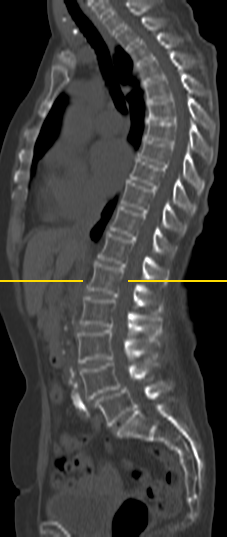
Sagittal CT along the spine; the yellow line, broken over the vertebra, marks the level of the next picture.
The line crosses the L1 vertebral body.
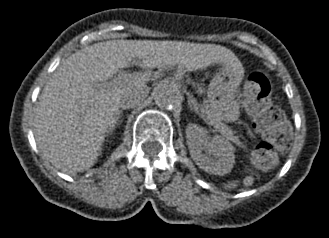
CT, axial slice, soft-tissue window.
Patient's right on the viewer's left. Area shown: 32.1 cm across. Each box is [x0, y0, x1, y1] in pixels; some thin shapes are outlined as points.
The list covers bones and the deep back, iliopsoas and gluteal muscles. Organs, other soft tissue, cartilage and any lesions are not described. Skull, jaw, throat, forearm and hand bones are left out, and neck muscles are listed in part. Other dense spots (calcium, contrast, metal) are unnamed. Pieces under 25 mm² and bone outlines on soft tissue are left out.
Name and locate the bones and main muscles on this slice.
On this slice:
Part of T12: [138, 157, 164, 189]
L1: [127, 110, 175, 170]
Left rib 8: [285, 85, 292, 96]
Left rib 9: [295, 114, 300, 127]
Left rib 10: [279, 160, 289, 176]
Left rib 11: [234, 191, 253, 196]
Left rib 12: [196, 180, 207, 187]
Right rib 8: [48, 59, 58, 72]
Right rib 9: [33, 88, 38, 101]
Right rib 10: [28, 131, 36, 153]
Right rib 11: [59, 173, 72, 181]
Left paraspinal muscles: [158, 171, 218, 212]
Right paraspinal muscles: [79, 168, 140, 204]
Right psoas muscle: [124, 136, 129, 144]